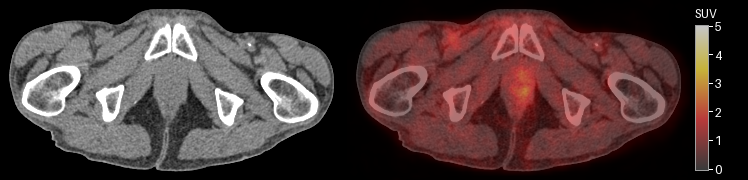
18F-FDG PET/CT, axial slice; CT on the left, PET fused with CT on the right.
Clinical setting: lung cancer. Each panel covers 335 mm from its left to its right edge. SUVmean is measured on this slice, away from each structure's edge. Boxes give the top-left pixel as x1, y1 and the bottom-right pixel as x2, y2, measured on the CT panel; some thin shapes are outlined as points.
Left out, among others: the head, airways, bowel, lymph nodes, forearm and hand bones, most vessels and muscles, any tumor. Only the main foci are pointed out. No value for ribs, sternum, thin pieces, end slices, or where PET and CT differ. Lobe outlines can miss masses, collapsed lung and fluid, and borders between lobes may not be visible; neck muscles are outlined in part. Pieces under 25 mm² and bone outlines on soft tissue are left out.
Pelvis.
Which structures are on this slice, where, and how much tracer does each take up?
[{"structure": "left gluteus maximus", "location": "x1=182 y1=121 x2=280 y2=158", "uptake": "mean SUV 0.7"}, {"structure": "right gluteus maximus", "location": "x1=56 y1=116 x2=148 y2=155", "uptake": "mean SUV 0.8"}, {"structure": "left iliopsoas muscle", "location": "x1=263 y1=48 x2=282 y2=67", "uptake": "mean SUV 0.8"}, {"structure": "right iliopsoas muscle", "location": "x1=61 y1=37 x2=89 y2=61", "uptake": "mean SUV 0.8"}, {"structure": "left body of the pubic bone", "location": "x1=173 y1=24 x2=197 y2=61", "uptake": "mean SUV 1.1"}, {"structure": "left ischium", "location": "x1=215 y1=88 x2=241 y2=124", "uptake": "mean SUV 1.0"}, {"structure": "right ischium", "location": "x1=96 y1=85 x2=123 y2=121", "uptake": "mean SUV 1.0"}, {"structure": "right pelvic bone", "location": "x1=146 y1=25 x2=171 y2=61", "uptake": "mean SUV 1.2"}, {"structure": "left femur", "location": "x1=261 y1=72 x2=317 y2=122", "uptake": "mean SUV 0.5"}, {"structure": "right femur", "location": "x1=22 y1=65 x2=79 y2=116", "uptake": "mean SUV 0.6"}]